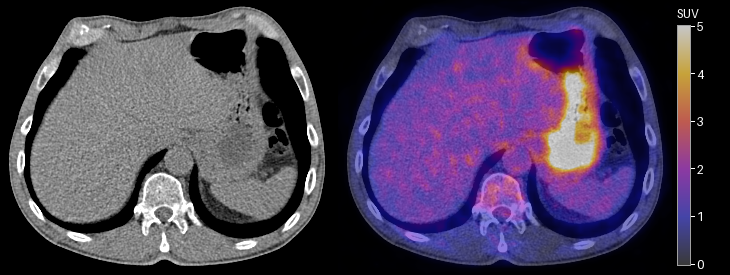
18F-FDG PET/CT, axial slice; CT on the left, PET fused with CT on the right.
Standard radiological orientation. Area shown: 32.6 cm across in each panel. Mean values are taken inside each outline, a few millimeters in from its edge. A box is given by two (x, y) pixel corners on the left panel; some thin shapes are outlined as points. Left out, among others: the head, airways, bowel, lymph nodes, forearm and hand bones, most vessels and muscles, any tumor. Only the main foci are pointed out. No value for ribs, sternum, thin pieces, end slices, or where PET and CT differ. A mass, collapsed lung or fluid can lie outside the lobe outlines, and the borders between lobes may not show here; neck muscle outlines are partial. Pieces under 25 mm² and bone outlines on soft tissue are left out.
Lower chest and upper abdomen.
[{"structure": "liver", "location": "(29, 31)-(225, 221)", "uptake": "SUVmean 1.7"}, {"structure": "left lower lobe", "location": "outline (269, 58) (290, 73) (299, 92) (304, 107) (310, 163) (299, 203) (284, 223) (265, 234) (234, 237) (212, 228) (198, 214) (189, 192) (191, 176) (194, 174) (200, 203) (218, 221) (256, 224) (273, 219) (288, 206) (300, 180) (300, 158) (286, 123) (285, 110) (263, 81) (261, 68) (268, 64)", "uptake": "SUVmean 0.4"}, {"structure": "right lower lobe", "location": "outline (75, 52) (79, 54) (46, 102) (28, 148) (28, 180) (38, 204) (24, 175) (27, 133) (34, 121) (40, 93) (58, 71) (63, 56) and outline (131, 200) (132, 201) (133, 212) (131, 213) (130, 217) (129, 217) (127, 220) (124, 221) (122, 224) (120, 224) (119, 226) (115, 226) (114, 228) (104, 229) (103, 231) (94, 231) (93, 232) (74, 231) (73, 229) (68, 228) (64, 225) (58, 224) (56, 221) (51, 220) (50, 218) (47, 217) (47, 216) (41, 211) (40, 208) (40, 207) (42, 207) (43, 211) (45, 212) (47, 215) (51, 216) (52, 218) (56, 219) (57, 221) (62, 222) (63, 224) (70, 224) (78, 228) (89, 227) (91, 225) (96, 224) (100, 231) (106, 226) (105, 225) (105, 222) (108, 221) (109, 219) (114, 218) (115, 216) (119, 215) (120, 213) (128, 206) (128, 204) and (148, 158)-(156, 166)"}, {"structure": "right middle lobe", "location": "(66, 50)-(79, 55)"}, {"structure": "left upper lobe", "location": "(258, 39)-(288, 71)"}, {"structure": "spleen", "location": "(211, 167)-(296, 217)", "uptake": "SUVmean 1.6"}, {"structure": "stomach", "location": "(189, 30)-(267, 180)", "uptake": "SUVmean 4.0; in or next to it: peak above SUV 5, the top of the scale"}, {"structure": "aorta", "location": "(164, 147)-(193, 174)", "uptake": "SUVmean 1.9"}, {"structure": "inferior vena cava", "location": "(146, 135)-(154, 141)"}, {"structure": "left deep back muscles", "location": "(169, 229)-(230, 258)", "uptake": "SUVmean 0.6"}, {"structure": "right deep back muscles", "location": "(101, 229)-(159, 254)", "uptake": "SUVmean 0.8"}, {"structure": "vertebrae (parts of two levels)", "location": "(140, 173)-(187, 234) and (160, 235)-(168, 251)", "uptake": "SUVmean 2.0"}, {"structure": "right ribs", "location": "(38, 79)-(44, 87) and (21, 115)-(33, 132) and (18, 150)-(23, 171) and (29, 199)-(42, 218) and (135, 206)-(140, 214) and (67, 232)-(90, 240)"}, {"structure": "left ribs", "location": "(297, 80)-(307, 98) and (308, 124)-(317, 144) and (305, 168)-(314, 192) and (185, 203)-(200, 224) and (285, 213)-(299, 229) and (237, 241)-(256, 248)"}]